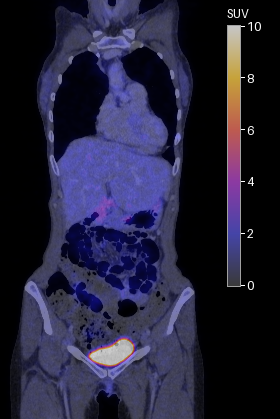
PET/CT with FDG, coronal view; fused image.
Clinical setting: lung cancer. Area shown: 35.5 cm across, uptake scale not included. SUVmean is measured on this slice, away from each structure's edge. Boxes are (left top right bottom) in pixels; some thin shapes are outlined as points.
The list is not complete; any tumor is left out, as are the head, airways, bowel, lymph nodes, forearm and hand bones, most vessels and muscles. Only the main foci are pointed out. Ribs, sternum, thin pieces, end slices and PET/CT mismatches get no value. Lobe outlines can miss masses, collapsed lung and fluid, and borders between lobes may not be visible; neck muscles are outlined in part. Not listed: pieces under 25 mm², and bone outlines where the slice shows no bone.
The plane lies in the front part of the trunk.
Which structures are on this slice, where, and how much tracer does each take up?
| Structure | Location | Uptake |
|---|---|---|
| urinary bladder | (91 346 130 364) | peak over SUV 10, where the scale ends |
| liver | (58 136 169 224) | SUVmean about 1.7 |
| left lower lobe | (163 145 173 163) | - |
| right lower lobe | (53 113 94 159) | SUVmean about 0.3 |
| right middle lobe | (53 86 105 120) | SUVmean about 0.2 |
| left upper lobe | (122 47 176 144) | SUVmean about 0.3 |
| right upper lobe | (60 52 106 92) | SUVmean about 0.3 |
| pancreas | (98 220 101 223) | - |
| stomach | (114 203 162 229) | SUVmean about 1.4 |
| left thyroid lobe | (106 3 111 14) and (113 3 119 11) | - |
| right thyroid lobe | (104 2 105 8) | - |
| myocardium | (131 111 167 148) | SUVmean about 1.6 |
| right atrium | (95 93 115 130) | SUVmean about 1.1 |
| left ventricle | (142 117 163 144) | SUVmean about 1.3 |
| right ventricle | (105 93 153 152) | SUVmean about 1.2 |
| aorta | (109 62 127 103) | - |
| left external iliac or femoral artery | (146 327 150 334) | - |
| right external iliac or femoral artery | (68 325 72 331) | - |
| left external iliac or femoral vein | (140 333 148 344) | - |
| right external iliac or femoral vein | (69 332 73 342) | - |
| portal and splenic vein | (107 175 111 179) | - |
| pulmonary artery | (126 81 146 97) | SUVmean about 1.2 |
| left gluteus medius | (182 305 192 336) | SUVmean about 0.6 |
| right gluteus medius | (21 304 31 346) | SUVmean about 0.6 |
| left gluteus minimus | (176 307 186 336) | SUVmean about 0.6 |
| right gluteus minimus | (29 295 40 339) | SUVmean about 0.6 |
| left iliopsoas | (151 302 176 373) | SUVmean about 0.7 |
| right iliopsoas | (48 306 67 347) and (41 353 61 374) | SUVmean about 0.7 |
| left pubic bone | outline 146,345 148,345 148,351 145,354 131,361 113,378 109,376 110,368 117,366 132,353 | SUVmean about 1.4 |
| left ilium | outline 188,286 193,292 181,304 170,332 166,333 171,314 182,291 | SUVmean about 1.4 |
| right ilium | outline 29,280 34,282 47,310 51,329 50,334 43,327 43,316 38,302 25,289 | SUVmean about 1.2 |
| right pubic bone | outline 68,345 75,347 97,366 103,368 106,375 100,377 80,358 74,356 68,350 | SUVmean about 1.1 |
| left clavicle | (123 28 133 38) | - |
| right clavicle | (93 31 100 37) | - |
| sternum | (96 35 129 48) | - |
| right ribs | (69 56 72 62) and (59 74 61 82) and (51 93 54 100) and (49 111 52 120) and (49 131 53 140) and (50 155 59 174) | - |
| left ribs | (157 53 161 57) and (169 70 173 78) and (174 89 178 96) and (177 110 179 119) and (174 133 178 143) and (172 158 178 174) | - |
Increased uptake in or close to the urinary bladder lies at (88 337 134 366); peak over SUV 10, where the scale ends.